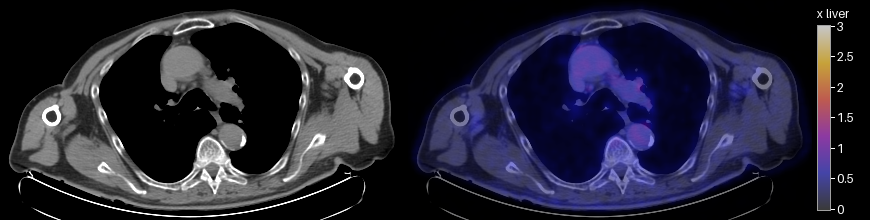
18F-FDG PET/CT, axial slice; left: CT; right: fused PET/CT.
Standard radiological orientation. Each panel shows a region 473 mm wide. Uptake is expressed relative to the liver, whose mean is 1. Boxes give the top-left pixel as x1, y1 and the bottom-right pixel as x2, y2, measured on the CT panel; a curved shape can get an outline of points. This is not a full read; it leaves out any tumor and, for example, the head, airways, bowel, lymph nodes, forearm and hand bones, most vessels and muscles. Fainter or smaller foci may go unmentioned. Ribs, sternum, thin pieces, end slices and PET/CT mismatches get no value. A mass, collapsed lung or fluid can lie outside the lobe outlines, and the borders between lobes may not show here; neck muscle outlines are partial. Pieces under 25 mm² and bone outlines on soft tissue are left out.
Thoracic level.
[{"structure": "left lower lobe", "location": "x1=221 y1=103 x2=295 y2=173", "uptake": "mean uptake 0.2 times the liver's"}, {"structure": "right lower lobe", "location": "x1=141 y1=110 x2=214 y2=182", "uptake": "mean uptake 0.2 times the liver's"}, {"structure": "left upper lobe", "location": "x1=191 y1=24 x2=300 y2=110", "uptake": "mean uptake 0.2 times the liver's"}, {"structure": "right upper lobe", "location": "x1=100 y1=35 x2=189 y2=168", "uptake": "mean uptake 0.2 times the liver's"}, {"structure": "aorta", "location": "x1=164 y1=46 x2=202 y2=77 and x1=218 y1=122 x2=244 y2=150", "uptake": "mean uptake 0.7 times the liver's"}, {"structure": "pulmonary artery", "location": "x1=209 y1=83 x2=236 y2=101"}, {"structure": "left deep back muscles", "location": "x1=218 y1=182 x2=244 y2=195", "uptake": "mean uptake 0.3 times the liver's"}, {"structure": "right deep back muscles", "location": "x1=186 y1=184 x2=210 y2=197", "uptake": "mean uptake 0.4 times the liver's"}, {"structure": "left humerus", "location": "x1=345 y1=67 x2=363 y2=88", "uptake": "mean uptake 0.2 times the liver's"}, {"structure": "right humerus", "location": "x1=43 y1=105 x2=60 y2=125", "uptake": "mean uptake 0.2 times the liver's"}, {"structure": "left scapula", "location": "outline 317,133 324,135 323,141 305,153 299,170 289,179 285,180 297,168 303,151"}, {"structure": "right scapula", "location": "outline 102,162 123,176 135,188 144,190 145,192 140,193 135,191 122,177 121,178 115,173 99,170 98,166"}, {"structure": "sternum", "location": "x1=174 y1=18 x2=213 y2=33"}, {"structure": "vertebrae (parts of two levels)", "location": "x1=197 y1=137 x2=225 y2=166 and x1=216 y1=167 x2=245 y2=184 and x1=200 y1=170 x2=211 y2=181 and x1=182 y1=180 x2=199 y2=189 and x1=208 y1=181 x2=219 y2=192", "uptake": "mean uptake 0.6 times the liver's"}, {"structure": "right ribs", "location": "x1=101 y1=61 x2=111 y2=74 and x1=91 y1=86 x2=98 y2=98 and x1=99 y1=110 x2=106 y2=123 and x1=113 y1=137 x2=123 y2=155 and outline 196,163 199,166 198,172 177,189 149,184 138,175 138,173 142,173 159,183 175,183 190,174"}, {"structure": "left ribs", "location": "x1=289 y1=50 x2=299 y2=59 and x1=302 y1=74 x2=308 y2=85 and x1=299 y1=96 x2=305 y2=107 and x1=291 y1=122 x2=299 y2=137 and outline 284,157 287,158 286,162 279,170 251,181 246,176 232,174 224,166 228,160 236,170 244,174 255,175 267,172"}]